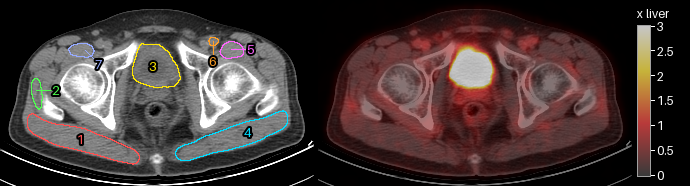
[18F]FDG PET/CT, transverse slice; left: CT; right: fused PET/CT.
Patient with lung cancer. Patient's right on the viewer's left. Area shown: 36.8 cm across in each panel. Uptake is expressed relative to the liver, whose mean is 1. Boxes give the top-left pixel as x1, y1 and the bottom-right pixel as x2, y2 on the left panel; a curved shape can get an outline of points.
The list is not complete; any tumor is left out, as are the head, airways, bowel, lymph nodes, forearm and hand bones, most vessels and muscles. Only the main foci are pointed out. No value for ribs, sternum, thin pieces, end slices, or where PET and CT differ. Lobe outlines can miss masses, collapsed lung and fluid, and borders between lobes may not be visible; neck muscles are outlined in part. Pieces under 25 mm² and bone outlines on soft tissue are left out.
The slice passes through the pelvis.
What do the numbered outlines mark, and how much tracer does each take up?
1: right gluteus maximus, mean uptake 0.3 times the liver's
2: right gluteus medius
3: urinary bladder, peak above 3 times the liver's mean, the top of the scale
4: left gluteus maximus, mean uptake 0.3 times the liver's
5: left iliopsoas, mean uptake 0.3 times the liver's
6: left femoral artery
7: right iliopsoas, mean uptake 0.4 times the liver's
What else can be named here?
Right femoral artery: x1=95 y1=39 x2=103 y2=47
Left femoral vein: x1=200 y1=39 x2=209 y2=49
Right femoral vein: x1=104 y1=41 x2=112 y2=50
Right gluteus minimus: x1=45 y1=91 x2=48 y2=96
Left acetabulum, superior pubic ramus and ischium: outline 183,46 216,61 216,66 208,73 206,86 229,105 226,111 205,128 200,124 202,107 198,78 183,61; mean uptake 0.3 times the liver's
Right hip bone around the acetabulum: outline 133,43 136,48 131,62 113,78 112,130 81,107 94,101 107,88 108,79 97,67 96,60 120,52; mean uptake 0.4 times the liver's
Coccyx or lowest sacrum: x1=152 y1=155 x2=161 y2=162
Left femur: x1=210 y1=62 x2=276 y2=113; mean uptake 0.2 times the liver's
Right femur: x1=60 y1=63 x2=104 y2=106 and x1=44 y1=100 x2=61 y2=118; mean uptake 0.2 times the liver's